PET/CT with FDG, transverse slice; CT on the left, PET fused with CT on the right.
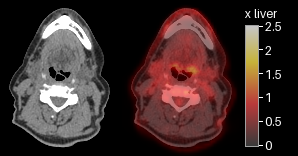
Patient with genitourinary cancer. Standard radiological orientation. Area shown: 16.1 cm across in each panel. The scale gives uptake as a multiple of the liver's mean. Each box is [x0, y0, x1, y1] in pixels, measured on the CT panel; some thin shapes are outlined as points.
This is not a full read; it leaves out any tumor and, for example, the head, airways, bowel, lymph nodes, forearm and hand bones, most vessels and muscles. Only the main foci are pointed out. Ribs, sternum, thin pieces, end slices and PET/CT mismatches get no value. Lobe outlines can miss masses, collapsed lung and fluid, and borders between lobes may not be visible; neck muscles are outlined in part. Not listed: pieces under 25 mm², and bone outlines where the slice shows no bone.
Level of the middle cervical spine.
| Structure | Location | Uptake |
|---|---|---|
| cervical vertebra | [40, 84, 78, 111] | mean uptake 0.9 times the liver's |